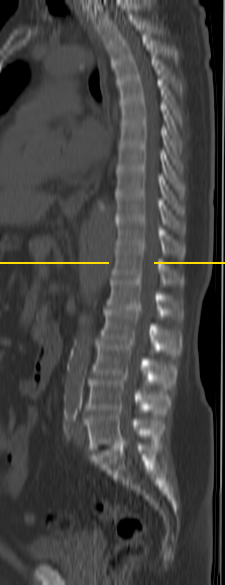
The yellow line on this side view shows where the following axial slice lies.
Level: T12.
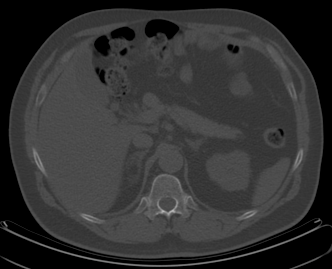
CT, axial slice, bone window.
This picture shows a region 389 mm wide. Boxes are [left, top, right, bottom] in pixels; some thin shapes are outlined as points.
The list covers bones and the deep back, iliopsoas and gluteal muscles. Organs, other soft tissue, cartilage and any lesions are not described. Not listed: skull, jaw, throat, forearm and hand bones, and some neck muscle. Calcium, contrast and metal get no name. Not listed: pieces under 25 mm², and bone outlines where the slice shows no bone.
Structures:
T12 vertebra: [145, 174, 189, 219]
Left 9th rib: [288, 83, 295, 99]
Left 10th rib: [293, 149, 302, 169]
Left 11th rib: [237, 210, 257, 219]
Left 12th rib: [187, 196, 191, 202]
Right 9th rib: [36, 90, 43, 103]
Right 10th rib: [32, 148, 44, 173]
Right 11th rib: [80, 214, 101, 223]
Right 12th rib: [141, 198, 147, 206]
Left deep back muscles: [173, 214, 231, 239]
Right deep back muscles: [107, 216, 163, 240]